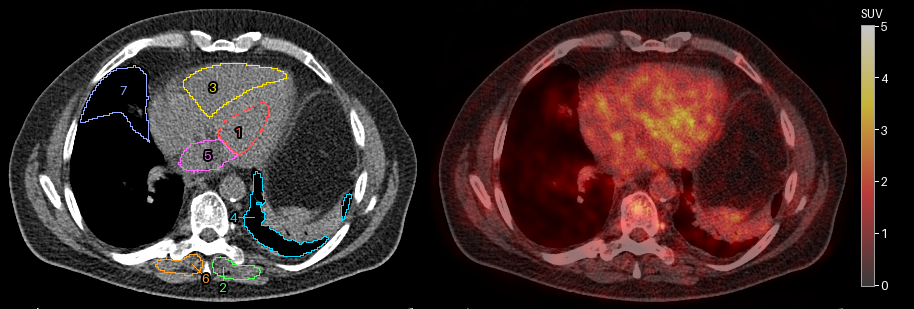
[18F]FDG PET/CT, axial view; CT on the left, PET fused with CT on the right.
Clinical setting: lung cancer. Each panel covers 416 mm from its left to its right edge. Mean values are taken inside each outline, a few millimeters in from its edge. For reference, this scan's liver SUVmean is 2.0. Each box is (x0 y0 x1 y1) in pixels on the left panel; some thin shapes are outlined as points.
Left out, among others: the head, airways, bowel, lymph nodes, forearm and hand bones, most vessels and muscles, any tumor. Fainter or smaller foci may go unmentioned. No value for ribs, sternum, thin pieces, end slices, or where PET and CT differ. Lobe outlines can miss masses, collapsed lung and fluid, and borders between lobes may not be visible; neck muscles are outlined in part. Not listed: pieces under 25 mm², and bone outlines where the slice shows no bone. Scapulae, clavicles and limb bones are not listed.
Level of the lung bases and upper abdomen.
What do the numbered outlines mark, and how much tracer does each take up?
1: left ventricle, SUVmean 2.6, above the liver
2: left deep back muscles, SUVmean 0.6
3: right ventricle, SUVmean 1.7, similar to the liver
4: left lower lobe, SUVmean 0.8, below the liver
5: left atrium, SUVmean 1.9, similar to the liver
6: right deep back muscles, SUVmean 0.7
7: right middle lobe, SUVmean 0.6, well below the liver
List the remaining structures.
Right lower lobe: (70 113 182 247); SUVmean 0.6, well below the liver
Spleen: (280 207 309 236)
Myocardium: (212 77 297 162); SUVmean 2.0, similar to the liver
Right atrium: (147 83 209 153); SUVmean 1.8, similar to the liver
Aorta: (220 176 245 201); SUVmean 1.4, below the liver
Sternum: (210 40 232 50)
Vertebrae (parts of two levels): (170 192 243 263) and (204 264 209 277); SUVmean 1.6
Right ribs: outline 138,40 142,40 142,47 134,55 127,56 102,78 93,81 96,74 110,60 and (64 122 75 159) and (66 188 83 230) and (115 238 174 263)
Left ribs: (303 51 331 82) and (350 111 363 147) and (355 174 365 202) and outline 346,225 339,243 314,263 297,270 278,266 303,264 325,247